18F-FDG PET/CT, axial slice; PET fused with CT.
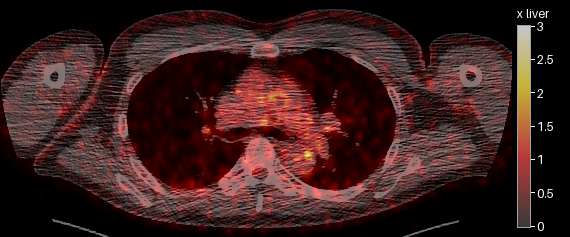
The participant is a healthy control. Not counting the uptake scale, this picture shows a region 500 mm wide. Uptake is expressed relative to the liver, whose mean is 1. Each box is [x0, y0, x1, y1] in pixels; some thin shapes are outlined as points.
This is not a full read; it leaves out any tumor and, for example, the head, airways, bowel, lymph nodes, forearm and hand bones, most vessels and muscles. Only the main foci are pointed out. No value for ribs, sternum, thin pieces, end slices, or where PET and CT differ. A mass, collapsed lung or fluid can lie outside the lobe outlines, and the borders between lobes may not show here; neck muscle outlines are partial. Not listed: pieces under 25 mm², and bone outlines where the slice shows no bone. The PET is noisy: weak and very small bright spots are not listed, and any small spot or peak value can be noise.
Thoracic level.
Outlined structures:
Lower lobe of the left lung: [302, 154, 367, 188]; about 0.4 x liver
Lower lobe of the right lung: [146, 145, 241, 188]; about 0.4 x liver
Upper lobe of the left lung: [279, 51, 393, 173]; about 0.3 x liver
Upper lobe of the right lung: [127, 52, 251, 164]; about 0.2 x liver
Aorta: [238, 72, 272, 105] and [285, 143, 315, 174]; about 0.9 x liver
Pulmonary artery: [272, 83, 327, 151] and [249, 113, 265, 122]; about 1.0 x liver
Left paraspinal muscles: [264, 189, 300, 211]; about 0.4 x liver
Right paraspinal muscles: [215, 187, 254, 211]; about 0.4 x liver
Left humerus: [459, 64, 482, 86]; about 0.3 x liver
Right humerus: [43, 63, 65, 88]; about 0.1 x liver
Left scapula: outline 414,156 420,159 419,166 412,172 402,176 385,194 376,197 377,192 385,191 394,183
Right scapula: outline 117,173 124,176 148,199 150,205 145,205 132,193 124,189 116,178
Sternum: [251, 41, 278, 56]
Vertebrae (parts of two levels): outline 257,138 270,143 274,152 274,157 270,158 274,174 281,183 287,183 294,194 289,196 266,180 269,170 262,165 251,170 256,183 241,186 233,193 224,193 229,180 243,173 246,149 and [257, 192, 262, 211]; about 0.5 x liver
Right ribs: [161, 47, 199, 62] and [126, 75, 140, 92] and [118, 115, 126, 137] and outline 131,158 139,161 140,165 160,184 167,195 177,196 166,196 152,188 135,171 and [218, 158, 243, 187]
Left ribs: [352, 57, 376, 71] and [388, 87, 400, 111] and [381, 140, 399, 171] and outline 279,163 315,189 362,189 345,200 320,199 298,193 278,172